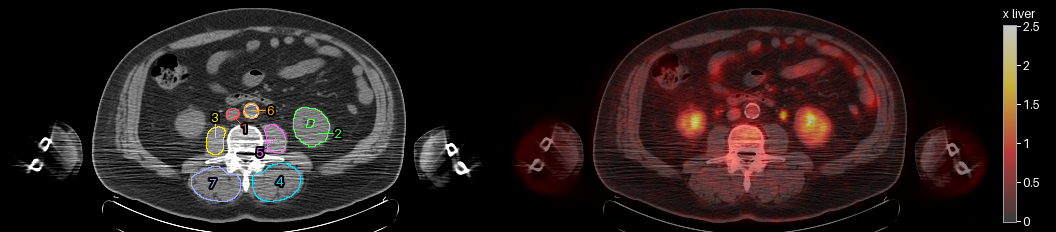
[18F]FDG PET/CT, axial view; CT on the left, PET fused with CT on the right.
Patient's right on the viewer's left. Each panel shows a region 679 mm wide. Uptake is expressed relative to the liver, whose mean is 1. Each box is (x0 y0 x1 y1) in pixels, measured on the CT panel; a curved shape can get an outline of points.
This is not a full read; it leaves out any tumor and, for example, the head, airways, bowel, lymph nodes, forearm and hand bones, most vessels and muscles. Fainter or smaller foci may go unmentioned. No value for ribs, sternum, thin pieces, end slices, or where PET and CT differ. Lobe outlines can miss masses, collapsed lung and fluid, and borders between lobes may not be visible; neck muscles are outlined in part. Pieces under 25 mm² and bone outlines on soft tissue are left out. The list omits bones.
Abdominal level.
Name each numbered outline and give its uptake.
1: inferior vena cava
2: left kidney, mean uptake 1.2 times the liver's
3: right psoas, mean uptake 0.3 times the liver's
4: left deep back muscles, mean uptake 0.3 times the liver's
5: left psoas, mean uptake 0.2 times the liver's
6: aorta, mean uptake 0.8 times the liver's
7: right deep back muscles, mean uptake 0.3 times the liver's
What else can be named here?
Right kidney: (175 109 204 137); mean uptake 1.4 times the liver's
Increased uptake in or close to the left kidney lies at (307 116 312 124); peak uptake 2.4 times the liver's mean. Increased uptake in or close to the right kidney lies at (192 118 195 125); peak uptake 2.3 times the liver's mean.